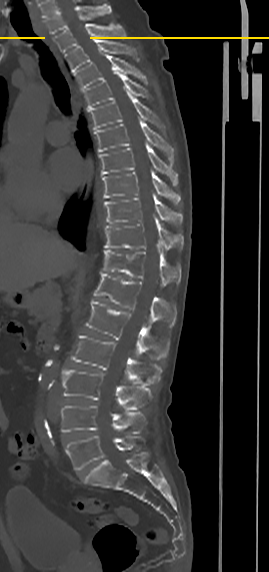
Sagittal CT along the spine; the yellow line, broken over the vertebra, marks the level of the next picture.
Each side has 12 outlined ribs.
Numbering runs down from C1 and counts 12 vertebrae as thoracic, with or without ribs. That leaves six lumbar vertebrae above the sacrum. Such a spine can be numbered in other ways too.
The line crosses the T2 vertebral body.
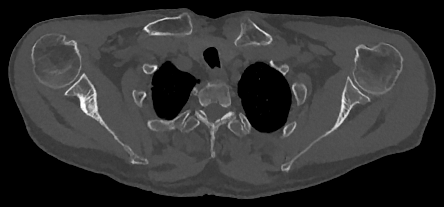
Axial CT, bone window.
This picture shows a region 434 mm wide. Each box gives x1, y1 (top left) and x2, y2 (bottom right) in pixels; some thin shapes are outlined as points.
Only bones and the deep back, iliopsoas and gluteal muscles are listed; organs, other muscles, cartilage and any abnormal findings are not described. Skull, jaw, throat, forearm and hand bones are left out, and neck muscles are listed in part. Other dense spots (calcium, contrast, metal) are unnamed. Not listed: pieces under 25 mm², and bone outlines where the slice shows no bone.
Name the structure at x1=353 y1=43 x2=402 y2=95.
Left humerus.
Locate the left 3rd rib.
At x1=284 y1=121 x2=297 y2=136 and x1=239 y1=114 x2=252 y2=131.
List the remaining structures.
Left deep back muscles: x1=218 y1=132 x2=249 y2=159
T2 vertebra: x1=199 y1=82 x2=232 y2=108 and x1=204 y1=120 x2=212 y2=130
Left clavicle: x1=234 y1=19 x2=272 y2=45
Right 2nd rib: x1=132 y1=89 x2=145 y2=105
Left 1st rib: x1=270 y1=60 x2=288 y2=73
Right 1st rib: x1=143 y1=63 x2=157 y2=73
Right scapula: outline 81,71 97,93 101,119 144,162 134,164 110,132 82,112 75,96 64,95 64,89 78,78
Right clavicle: x1=145 y1=13 x2=192 y2=35
Right 3rd rib: x1=146 y1=111 x2=189 y2=131
Part of T3: x1=214 y1=113 x2=244 y2=136 and x1=181 y1=111 x2=206 y2=131
Left scapula: outline 348,76 352,76 370,99 357,104 332,135 314,144 289,170 283,170 283,165 295,159 336,124
Right humerus: x1=32 y1=33 x2=81 y2=88
Left 2nd rib: x1=292 y1=81 x2=306 y2=103
Right deep back muscles: x1=173 y1=129 x2=208 y2=159